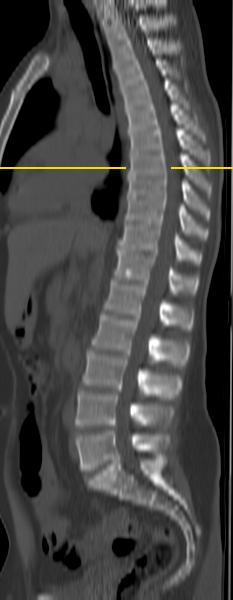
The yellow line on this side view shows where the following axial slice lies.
The line crosses the T8 vertebral body.
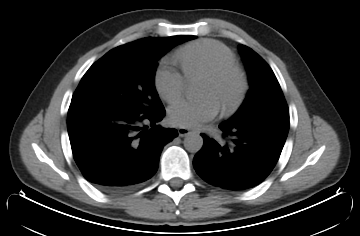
CT, axial slice, soft-tissue window.
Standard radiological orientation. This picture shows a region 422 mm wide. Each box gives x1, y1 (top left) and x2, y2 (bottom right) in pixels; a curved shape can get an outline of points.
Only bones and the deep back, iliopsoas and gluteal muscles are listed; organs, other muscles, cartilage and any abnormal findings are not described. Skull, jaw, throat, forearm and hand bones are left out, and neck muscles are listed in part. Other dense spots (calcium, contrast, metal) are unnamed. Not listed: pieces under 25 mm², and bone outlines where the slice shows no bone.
The T8 vertebra is at x1=161 y1=146 x2=189 y2=180 and x1=158 y1=187 x2=194 y2=203. Part of T9: x1=160 y1=185 x2=168 y2=189. Left rib 5: x1=271 y1=64 x2=285 y2=90. Left rib 6 at x1=290 y1=107 x2=296 y2=127. Left rib 7: x1=279 y1=142 x2=291 y2=169. Left rib 8 at x1=239 y1=181 x2=270 y2=199. Right rib 5 at x1=75 y1=58 x2=93 y2=79. Right rib 6 at x1=61 y1=91 x2=70 y2=114. Right rib 7 at x1=62 y1=134 x2=70 y2=163. Right rib 8 at outline 81,179 102,194 106,200 99,201 89,195 81,186. Sternum: x1=165 y1=23 x2=199 y2=35. Left scapula at outline 323,146 323,151 314,163 306,165 293,175 282,180 285,174 300,168 311,154. Right scapula: outline 33,144 35,144 60,171 65,173 67,178 64,178 48,163 40,160 35,153 32,146. Left paraspinal muscles at x1=181 y1=194 x2=219 y2=213. The right paraspinal muscles are at x1=132 y1=195 x2=172 y2=214.